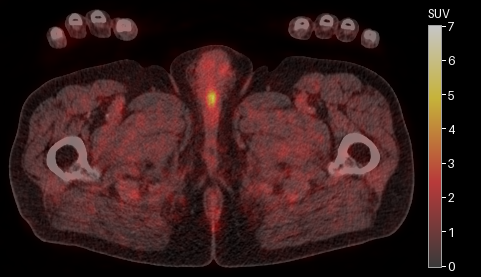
[18F]FDG PET/CT, axial view; fused image.
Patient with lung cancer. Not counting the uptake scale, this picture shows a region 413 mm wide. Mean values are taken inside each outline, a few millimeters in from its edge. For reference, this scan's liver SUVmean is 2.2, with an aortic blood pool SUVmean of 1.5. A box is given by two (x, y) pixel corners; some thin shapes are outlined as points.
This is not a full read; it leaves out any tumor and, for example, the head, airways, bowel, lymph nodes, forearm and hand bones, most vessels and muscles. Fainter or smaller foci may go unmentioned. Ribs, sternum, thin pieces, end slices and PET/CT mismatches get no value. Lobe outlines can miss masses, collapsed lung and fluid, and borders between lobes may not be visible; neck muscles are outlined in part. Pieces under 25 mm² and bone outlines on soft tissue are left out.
Upper thighs.
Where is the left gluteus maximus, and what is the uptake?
At (261, 186)-(370, 246); SUVmean about 0.8.
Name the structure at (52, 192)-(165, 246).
Right gluteus maximus, SUVmean about 0.7.
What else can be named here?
Right femur: (46, 135)-(98, 181); SUVmean about 0.6
Left femur: (329, 132)-(379, 174); SUVmean about 0.8